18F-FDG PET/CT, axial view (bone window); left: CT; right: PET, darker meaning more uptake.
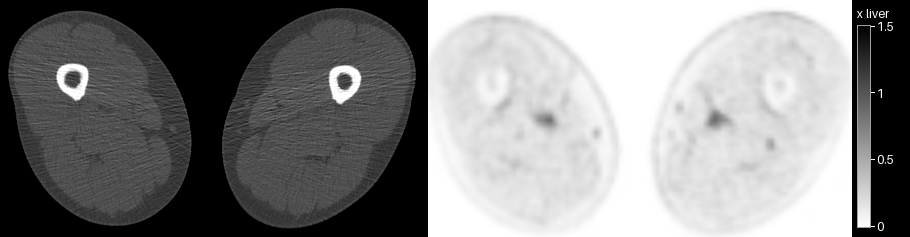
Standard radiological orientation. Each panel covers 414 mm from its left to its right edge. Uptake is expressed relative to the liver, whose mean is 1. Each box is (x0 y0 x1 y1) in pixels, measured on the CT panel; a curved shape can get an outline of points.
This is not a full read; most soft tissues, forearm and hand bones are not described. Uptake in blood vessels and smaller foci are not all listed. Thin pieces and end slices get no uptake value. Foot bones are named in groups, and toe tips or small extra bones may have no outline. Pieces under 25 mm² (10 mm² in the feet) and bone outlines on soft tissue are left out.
The slice passes through the thighs.
On this slice:
Left femur: (327 64 361 104); mean uptake 0.1 times the liver's
Right femur: (55 62 89 101); mean uptake 0.1 times the liver's